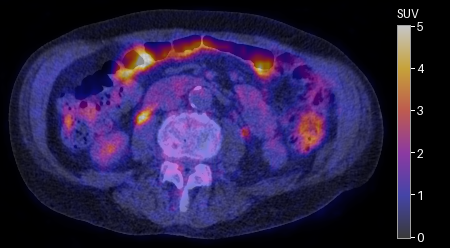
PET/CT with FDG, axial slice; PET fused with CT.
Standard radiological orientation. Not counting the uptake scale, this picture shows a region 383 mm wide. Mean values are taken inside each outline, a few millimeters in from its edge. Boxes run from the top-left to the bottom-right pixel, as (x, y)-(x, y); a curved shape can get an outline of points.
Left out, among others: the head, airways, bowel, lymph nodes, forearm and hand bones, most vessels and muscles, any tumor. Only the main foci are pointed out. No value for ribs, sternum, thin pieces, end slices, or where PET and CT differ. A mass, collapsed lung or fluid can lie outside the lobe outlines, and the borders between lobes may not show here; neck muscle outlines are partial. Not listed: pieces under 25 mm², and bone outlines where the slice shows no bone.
Abdomen.
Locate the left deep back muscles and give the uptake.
At (190, 186)-(246, 225); SUVmean 0.7.
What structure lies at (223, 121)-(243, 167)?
Left psoas, SUVmean 0.7.
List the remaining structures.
Right kidney: (90, 131)-(128, 164); SUVmean 2.0
Aorta: (189, 88)-(211, 108); SUVmean 1.2
Right psoas: (132, 117)-(156, 161); SUVmean 0.9
Inferior vena cava: (160, 95)-(180, 110)
Left kidney: (263, 140)-(286, 167)
Vertebrae (parts of two levels): (157, 114)-(220, 157) and (160, 160)-(176, 181) and (195, 165)-(211, 185) and (166, 169)-(182, 187) and outline (195, 172) (200, 172) (203, 175) (205, 184) (186, 189) (188, 204) (185, 210) (181, 210) (180, 202) (184, 189) (187, 187) (190, 175); SUVmean 1.4
Right deep back muscles: (117, 180)-(176, 222); SUVmean 0.7
Further areas of uptake in the abdomen or pelvis: (121, 51)-(152, 77), (138, 113)-(147, 122) and (256, 63)-(263, 72); highest among them: peak above SUV 5, the top of the scale.